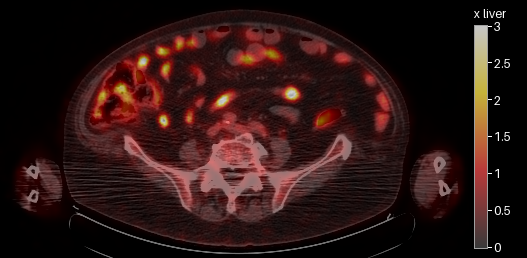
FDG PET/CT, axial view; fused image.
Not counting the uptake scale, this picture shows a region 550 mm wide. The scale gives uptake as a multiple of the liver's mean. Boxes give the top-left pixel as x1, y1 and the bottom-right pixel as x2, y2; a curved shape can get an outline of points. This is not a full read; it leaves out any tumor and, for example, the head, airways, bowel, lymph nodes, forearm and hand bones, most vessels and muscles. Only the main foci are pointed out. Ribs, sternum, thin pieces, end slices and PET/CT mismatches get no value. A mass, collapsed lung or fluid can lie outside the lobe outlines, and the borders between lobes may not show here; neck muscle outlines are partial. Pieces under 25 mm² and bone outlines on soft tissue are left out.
Pelvic level.
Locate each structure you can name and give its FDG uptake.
On this slice:
- Left iliac artery: x1=249 y1=121 x2=263 y2=131
- Right common iliac artery: x1=223 y1=113 x2=235 y2=124
- Left iliac vein: x1=227 y1=124 x2=251 y2=133
- Right common iliac vein: x1=207 y1=125 x2=220 y2=136
- Left deep back muscles: x1=238 y1=195 x2=269 y2=220; mean uptake 0.3 times the liver's
- Right deep back muscles: x1=194 y1=192 x2=225 y2=220; mean uptake 0.3 times the liver's
- Left gluteus medius: x1=288 y1=159 x2=341 y2=200; mean uptake 0.2 times the liver's
- Right gluteus medius: outline 135,160 163,175 171,183 174,195 168,194 140,173 133,166; mean uptake 0.3 times the liver's
- Left psoas: x1=270 y1=138 x2=289 y2=164; mean uptake 0.3 times the liver's
- Right psoas: x1=180 y1=141 x2=198 y2=162; mean uptake 0.4 times the liver's
- Left ilium: outline 342,134 351,144 348,156 340,156 302,177 291,187 282,207 273,212 272,201 282,173 297,172 318,162; mean uptake 0.6 times the liver's
- Right ilium: outline 125,136 130,137 153,162 186,173 191,199 189,209 183,206 174,185 166,176 125,149; mean uptake 0.6 times the liver's
- Sacrum: x1=267 y1=172 x2=281 y2=184 and x1=188 y1=173 x2=195 y2=179
- Vertebra: outline 244,134 249,134 264,149 265,153 259,156 258,161 266,174 260,174 254,166 220,167 217,170 229,186 238,186 248,176 256,187 243,189 235,197 234,210 231,212 227,209 229,198 222,188 207,189 214,175 197,173 196,170 209,162 213,145; mean uptake 0.7 times the liver's
There is also increased uptake at x1=286 y1=89 x2=296 y2=98, x1=217 y1=96 x2=227 y2=105, x1=139 y1=57 x2=147 y2=65, x1=117 y1=85 x2=125 y2=92, x1=160 y1=117 x2=166 y2=124 and x1=160 y1=49 x2=165 y2=53 (highest among them: peak above 3 times the liver's mean, the top of the scale), outside the named organs.